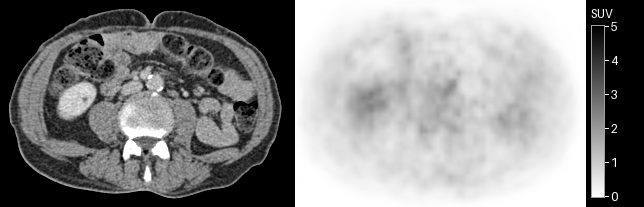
18F-FDG PET/CT, axial slice; left: CT; right: PET, darker meaning more uptake.
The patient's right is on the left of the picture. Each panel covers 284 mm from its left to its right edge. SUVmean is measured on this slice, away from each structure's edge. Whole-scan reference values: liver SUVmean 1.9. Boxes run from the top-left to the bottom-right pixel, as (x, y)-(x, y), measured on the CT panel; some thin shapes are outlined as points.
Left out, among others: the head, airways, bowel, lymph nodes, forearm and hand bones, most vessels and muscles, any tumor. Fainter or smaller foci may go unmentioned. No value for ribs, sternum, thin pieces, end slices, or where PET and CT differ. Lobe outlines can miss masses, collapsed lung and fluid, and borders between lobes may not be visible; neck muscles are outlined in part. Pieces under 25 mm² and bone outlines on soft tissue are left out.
The slice passes through the abdomen.
The right kidney is at (58, 82)-(95, 117), SUVmean 2.1, similar to the liver. Aorta, (145, 74)-(163, 90), SUVmean 1.8, similar to the liver. Inferior vena cava: (121, 82)-(141, 94). The left deep back muscles are at (155, 154)-(204, 188), SUVmean 0.7. Right deep back muscles (82, 154)-(141, 188): SUVmean 0.7. Left psoas (175, 100)-(194, 142): SUVmean 0.9. Right psoas (88, 102)-(117, 139): SUVmean 1.0. The vertebrae (parts of two levels) are at outline (136, 126) (163, 129) (164, 133) (160, 137) (152, 134) (138, 134) (131, 137) (135, 144) (130, 146) (129, 156) (124, 159) (122, 156) (124, 146) (130, 137) (125, 133) (124, 128) and (156, 140)-(169, 158) and (130, 146)-(140, 154) and (153, 148)-(163, 156) and (144, 168)-(149, 179).